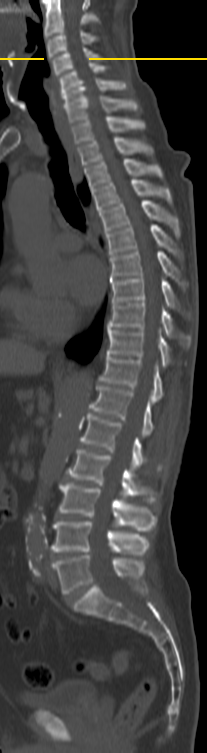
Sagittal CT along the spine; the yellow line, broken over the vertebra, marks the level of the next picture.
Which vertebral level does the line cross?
The slice is at C4.
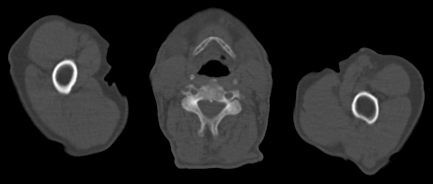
Transverse CT slice, bone window.
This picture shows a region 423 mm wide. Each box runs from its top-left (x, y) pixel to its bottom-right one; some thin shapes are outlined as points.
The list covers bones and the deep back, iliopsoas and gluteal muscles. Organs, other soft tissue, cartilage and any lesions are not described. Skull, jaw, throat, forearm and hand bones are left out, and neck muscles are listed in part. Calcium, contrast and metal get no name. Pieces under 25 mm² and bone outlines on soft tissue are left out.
The C4 vertebra is at (182, 85) to (242, 136). Left humerus at (351, 90) to (378, 124). The right humerus is at (52, 58) to (77, 94).